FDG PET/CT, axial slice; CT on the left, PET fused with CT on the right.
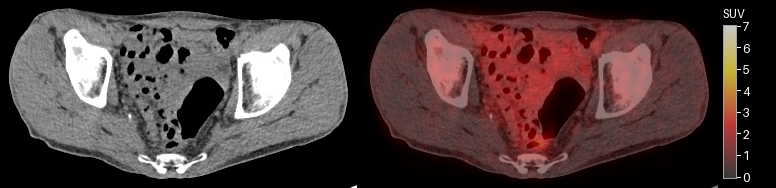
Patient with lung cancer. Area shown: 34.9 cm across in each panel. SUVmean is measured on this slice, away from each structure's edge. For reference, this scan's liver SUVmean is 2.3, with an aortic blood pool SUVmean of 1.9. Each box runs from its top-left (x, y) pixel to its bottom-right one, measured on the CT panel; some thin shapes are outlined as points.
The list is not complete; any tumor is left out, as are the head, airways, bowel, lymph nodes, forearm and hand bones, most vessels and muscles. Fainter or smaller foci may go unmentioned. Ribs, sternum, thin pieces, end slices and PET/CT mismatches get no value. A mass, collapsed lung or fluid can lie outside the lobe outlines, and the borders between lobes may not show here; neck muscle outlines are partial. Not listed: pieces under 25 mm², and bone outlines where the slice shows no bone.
Pelvis.
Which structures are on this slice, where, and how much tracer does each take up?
Structures:
- Left external iliac artery: (240, 30) to (248, 39)
- Right external iliac artery: (106, 24) to (114, 31)
- Left external iliac vein: (231, 37) to (241, 52)
- Right external iliac vein: (112, 30) to (122, 43)
- Left gluteus maximus: outline (328, 106) (338, 108) (333, 122) (325, 128) (249, 149) (221, 165) (209, 162) (209, 157) (218, 147) (234, 138); mean SUV 0.5
- Right gluteus maximus: outline (23, 101) (45, 109) (60, 110) (119, 138) (130, 147) (136, 163) (128, 165) (99, 149) (49, 136) (28, 119) (23, 111); mean SUV 0.6
- Left gluteus medius: (294, 43) to (341, 114); mean SUV 0.6
- Right gluteus medius: (12, 38) to (56, 108); mean SUV 0.6
- Left gluteus minimus: outline (306, 44) (311, 46) (308, 82) (290, 105) (274, 111) (291, 82) (300, 52); mean SUV 0.8
- Right gluteus minimus: (37, 33) to (76, 97); mean SUV 0.7
- Left iliopsoas muscle: (245, 24) to (298, 49); mean SUV 0.9
- Right iliopsoas muscle: (54, 13) to (111, 48); mean SUV 1.0
- Left iliac bone and acetabulum: (235, 44) to (290, 117); mean SUV 1.1
- Right iliac bone and acetabulum: (65, 30) to (111, 106); mean SUV 1.3
- Sacrum: (138, 154) to (205, 173); mean SUV 1.0